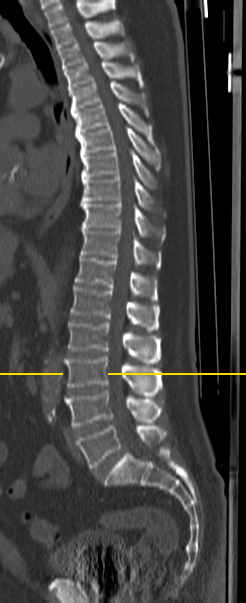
Sagittal CT along the spine; the yellow line, broken over the vertebra, marks the level of the next picture.
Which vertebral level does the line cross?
The line runs through the body of L3.
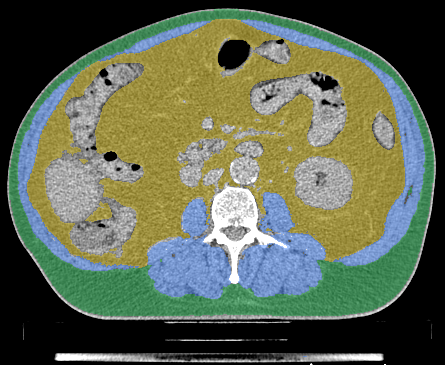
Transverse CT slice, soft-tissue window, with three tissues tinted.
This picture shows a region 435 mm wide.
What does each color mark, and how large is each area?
Green: subcutaneous fat, 191 cm²
Yellow: visceral fat, 414 cm²
Blue: skeletal muscle, 183 cm²